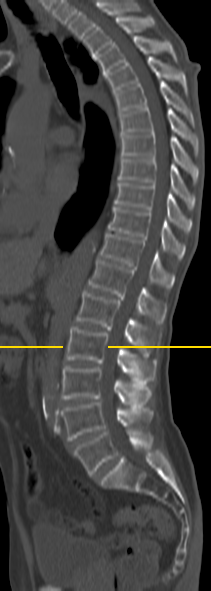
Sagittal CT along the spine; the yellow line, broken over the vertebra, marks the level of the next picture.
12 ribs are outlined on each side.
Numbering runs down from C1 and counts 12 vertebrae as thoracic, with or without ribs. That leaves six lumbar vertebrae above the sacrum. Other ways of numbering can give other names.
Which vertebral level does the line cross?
The line runs through the body of L3.
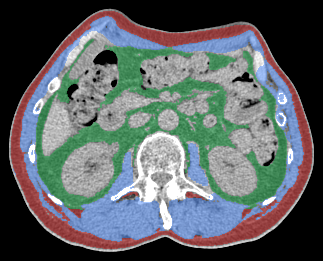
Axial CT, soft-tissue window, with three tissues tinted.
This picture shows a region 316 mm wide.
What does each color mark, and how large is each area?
Blue: skeletal muscle, 122 cm²
Green: visceral fat, 112 cm²
Red: subcutaneous fat, 79 cm²